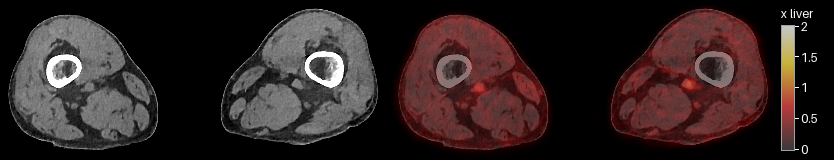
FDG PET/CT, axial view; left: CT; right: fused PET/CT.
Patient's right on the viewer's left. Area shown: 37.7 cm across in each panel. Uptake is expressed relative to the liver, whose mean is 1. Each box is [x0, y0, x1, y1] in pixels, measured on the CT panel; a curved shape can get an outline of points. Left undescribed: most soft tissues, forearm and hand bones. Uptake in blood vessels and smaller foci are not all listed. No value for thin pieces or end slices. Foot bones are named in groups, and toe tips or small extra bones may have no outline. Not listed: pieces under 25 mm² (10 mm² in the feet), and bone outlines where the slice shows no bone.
The slice passes through the thighs.
Left femur [304, 49, 343, 87]: mean uptake 0.1 times the liver's. The right femur is at [46, 52, 81, 87], mean uptake 0.1 times the liver's.